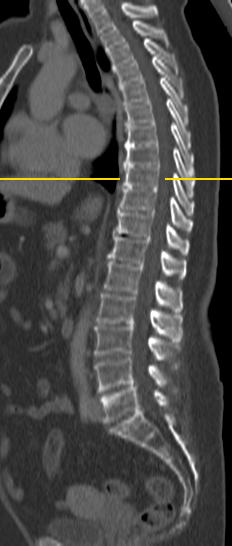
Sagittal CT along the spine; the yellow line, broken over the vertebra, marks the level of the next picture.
The line runs through the body of T9.
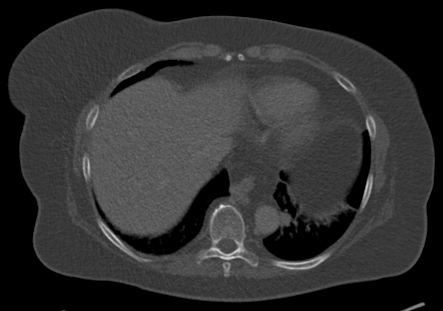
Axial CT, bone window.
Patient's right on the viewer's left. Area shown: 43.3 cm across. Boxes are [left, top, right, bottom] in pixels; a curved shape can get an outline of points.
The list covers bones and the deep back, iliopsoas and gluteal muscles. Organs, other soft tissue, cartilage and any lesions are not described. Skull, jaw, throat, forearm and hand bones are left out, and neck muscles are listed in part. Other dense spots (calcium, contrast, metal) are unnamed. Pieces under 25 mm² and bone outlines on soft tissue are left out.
[{"structure": "part of T8", "location": "[222, 262, 229, 275]"}, {"structure": "T9 vertebra", "location": "[196, 205, 257, 266]"}, {"structure": "left 6th rib", "location": "[335, 73, 355, 92]"}, {"structure": "left 7th rib", "location": "[366, 116, 375, 138]"}, {"structure": "left 8th rib", "location": "[361, 175, 372, 211]"}, {"structure": "left 9th rib", "location": "outline 327,253 328,255 317,265 305,269 282,268 273,265 270,261 311,261"}, {"structure": "right 6th rib", "location": "[118, 65, 138, 80]"}, {"structure": "right 7th rib", "location": "[85, 107, 98, 129]"}, {"structure": "right 8th rib", "location": "[82, 156, 89, 180]"}, {"structure": "right 9th rib", "location": "outline 99,221 130,252 139,258 151,261 138,260 122,251 104,234 99,226"}, {"structure": "left deep back muscles", "location": "[232, 262, 272, 278]"}, {"structure": "right deep back muscles", "location": "[173, 259, 220, 277]"}]